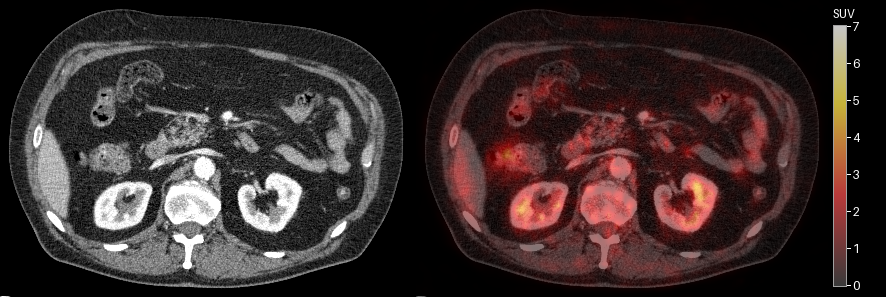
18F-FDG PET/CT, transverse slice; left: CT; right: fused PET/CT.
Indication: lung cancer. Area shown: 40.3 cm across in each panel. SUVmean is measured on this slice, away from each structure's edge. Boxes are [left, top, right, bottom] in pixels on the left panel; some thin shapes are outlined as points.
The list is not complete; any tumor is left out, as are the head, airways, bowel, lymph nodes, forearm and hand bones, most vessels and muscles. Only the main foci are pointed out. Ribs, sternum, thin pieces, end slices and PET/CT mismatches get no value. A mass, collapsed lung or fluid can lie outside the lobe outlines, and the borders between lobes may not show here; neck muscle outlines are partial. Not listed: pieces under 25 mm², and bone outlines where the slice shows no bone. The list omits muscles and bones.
Abdominal level.
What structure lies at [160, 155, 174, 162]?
IVC.
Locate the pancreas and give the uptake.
At [160, 123, 203, 145]; mean SUV 1.2.
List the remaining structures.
Right kidney: [93, 181, 151, 229]; mean SUV 2.5
Liver: [38, 130, 69, 217]
Aorta: [193, 157, 214, 179]; mean SUV 1.8
Left kidney: [238, 173, 302, 231]; mean SUV 2.5
On PET there is increased uptake at [278, 184, 284, 190], in or next to the left kidney (SUV up to 4.5 here).